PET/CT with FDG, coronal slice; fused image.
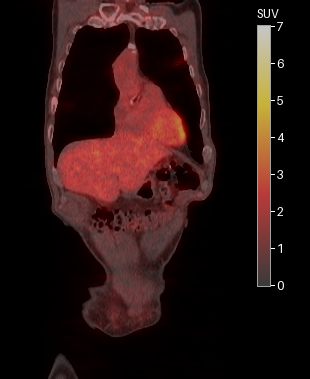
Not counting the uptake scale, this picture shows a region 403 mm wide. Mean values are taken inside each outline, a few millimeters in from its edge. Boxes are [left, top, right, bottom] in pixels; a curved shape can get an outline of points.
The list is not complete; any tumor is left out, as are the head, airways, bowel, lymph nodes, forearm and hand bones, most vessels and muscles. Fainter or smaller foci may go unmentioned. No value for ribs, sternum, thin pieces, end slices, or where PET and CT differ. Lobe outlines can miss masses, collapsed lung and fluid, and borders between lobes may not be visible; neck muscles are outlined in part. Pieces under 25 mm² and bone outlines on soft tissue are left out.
The plane lies in the front part of the trunk.
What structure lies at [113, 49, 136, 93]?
Aorta, SUVmean 1.7, below the liver.
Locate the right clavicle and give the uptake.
At [99, 4, 118, 22]; SUVmean 1.1.
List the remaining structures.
Sternum: [113, 11, 150, 27]
Right atrium: [111, 94, 126, 125]; SUVmean 1.4, below the liver
Right ventricle: [118, 90, 166, 142]; SUVmean 1.9, below the liver
Pulmonary artery: [144, 83, 160, 91]
Right lower lobe: [53, 113, 112, 164]; SUVmean 0.2, well below the liver
Left upper lobe: [135, 28, 201, 160]; SUVmean 0.3, well below the liver
Myocardium: [153, 107, 185, 143]; SUVmean 2.9, above the liver
Left ventricle: [162, 113, 181, 142]; SUVmean 2.7, above the liver
Right upper lobe: [62, 24, 128, 91]; SUVmean 0.2, well below the liver
Left clavicle: [140, 6, 147, 12]
Right middle lobe: [56, 86, 117, 132]; SUVmean 0.3, well below the liver
Stomach: [132, 178, 154, 200] and [124, 193, 129, 196]; SUVmean 0.6, well below the liver
Right ribs: [73, 26, 80, 33] and [66, 43, 70, 53] and [59, 62, 63, 70] and [57, 79, 61, 89] and [51, 98, 56, 112] and [48, 126, 52, 140] and [52, 167, 55, 170]
Liver: [57, 137, 169, 202]; SUVmean 2.3
Left ribs: [160, 19, 164, 25] and [170, 28, 176, 35] and [182, 47, 185, 59] and [189, 66, 193, 76] and [196, 84, 200, 97] and [200, 111, 204, 127]